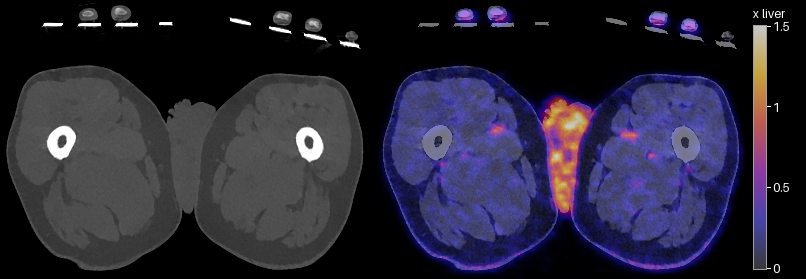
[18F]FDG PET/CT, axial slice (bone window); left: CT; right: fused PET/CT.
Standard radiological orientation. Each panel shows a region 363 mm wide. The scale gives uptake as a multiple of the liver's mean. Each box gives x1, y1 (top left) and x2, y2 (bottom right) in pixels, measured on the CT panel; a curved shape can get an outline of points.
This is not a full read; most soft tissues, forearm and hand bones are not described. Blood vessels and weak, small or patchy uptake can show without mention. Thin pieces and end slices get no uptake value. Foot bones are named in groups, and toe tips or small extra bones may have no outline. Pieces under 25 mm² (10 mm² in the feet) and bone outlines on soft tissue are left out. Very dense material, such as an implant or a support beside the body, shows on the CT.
The slice passes through the thighs.
Structures:
- Left femur: x1=296 y1=125 x2=324 y2=161; mean uptake 0.1 times the liver's
- Right femur: x1=45 y1=124 x2=75 y2=160; mean uptake 0.1 times the liver's
Increased uptake between the thighs covers x1=167 y1=98 x2=212 y2=210 (peak over 1.5 x liver, where the scale ends).